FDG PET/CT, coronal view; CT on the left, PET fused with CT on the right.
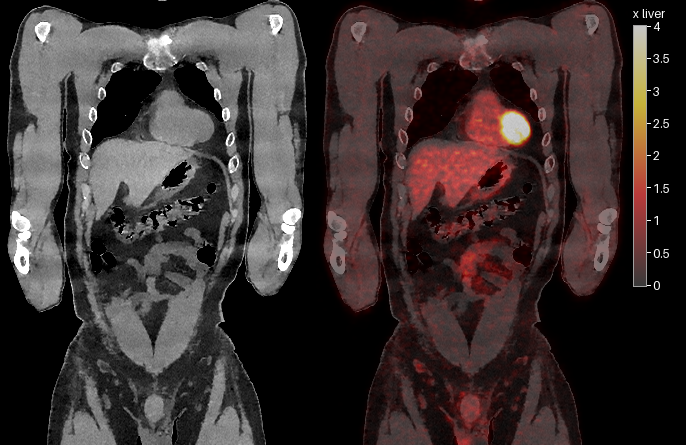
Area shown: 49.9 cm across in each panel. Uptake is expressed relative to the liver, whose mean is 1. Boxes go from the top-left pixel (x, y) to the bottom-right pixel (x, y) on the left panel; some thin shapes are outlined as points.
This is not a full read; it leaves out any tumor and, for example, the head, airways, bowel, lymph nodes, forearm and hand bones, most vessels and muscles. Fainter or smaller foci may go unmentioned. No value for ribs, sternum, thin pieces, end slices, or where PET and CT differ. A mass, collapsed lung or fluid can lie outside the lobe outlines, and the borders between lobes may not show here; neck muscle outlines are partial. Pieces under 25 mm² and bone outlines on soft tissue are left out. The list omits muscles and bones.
The plane lies in the front part of the trunk.
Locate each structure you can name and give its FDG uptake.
Structures:
Liver: (88, 137) to (192, 218); here 1.0 times the whole liver's mean
Middle lobe of the right lung: (91, 97) to (141, 145); about 0.2 x liver
Upper lobe of the left lung: (175, 64) to (221, 119); about 0.2 x liver
Upper lobe of the right lung: (103, 67) to (160, 100); about 0.2 x liver
Stomach with its contents: (154, 155) to (198, 199); about 0.6 x liver
Heart muscle: (185, 109) to (213, 140); peak above the display maximum of 4 x liver
Left ventricle: (195, 117) to (209, 136); above the display maximum of 4 x liver
Right ventricle: (149, 89) to (195, 146); about 1.1 x liver